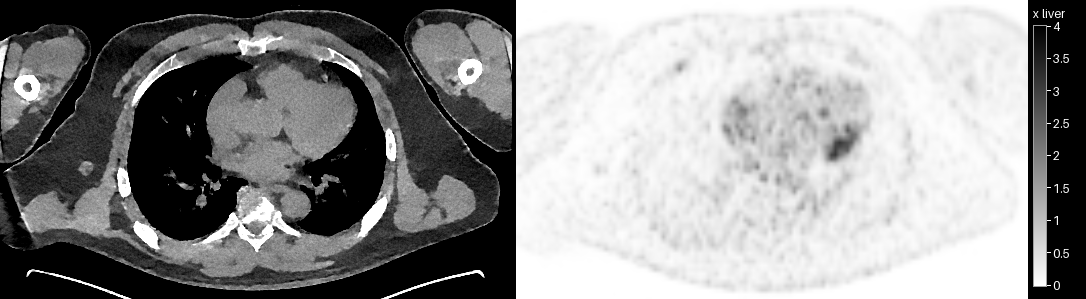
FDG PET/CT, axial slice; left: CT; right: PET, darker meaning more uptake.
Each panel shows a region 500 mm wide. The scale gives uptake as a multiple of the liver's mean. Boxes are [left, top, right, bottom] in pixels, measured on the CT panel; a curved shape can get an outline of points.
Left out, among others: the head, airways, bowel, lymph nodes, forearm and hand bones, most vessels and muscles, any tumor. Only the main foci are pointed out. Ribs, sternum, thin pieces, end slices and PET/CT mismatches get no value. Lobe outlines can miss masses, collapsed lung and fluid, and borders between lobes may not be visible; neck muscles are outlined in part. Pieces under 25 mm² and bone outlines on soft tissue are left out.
Thoracic level.
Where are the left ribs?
At [329, 48, 359, 73] and [386, 128, 396, 158] and outline 385,196 387,203 379,218 364,235 360,235 366,214 and outline 277,212 289,227 317,242 293,236 275,226 273,218.
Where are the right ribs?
Outline 174,54 171,64 169,59 163,67 182,66 161,73 134,101 135,94 143,80 158,65 and [117, 168, 130, 195] and outline 233,213 237,224 225,236 192,248 221,229 and [134, 222, 157, 247].
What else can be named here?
Right humerus: [14, 73, 39, 98]; mean uptake 0.2 times the liver's
Right middle lobe: [130, 60, 251, 161]; mean uptake 0.2 times the liver's
Right ventricle: [255, 64, 317, 109]; mean uptake 0.8 times the liver's
Left lower lobe: [298, 172, 383, 235]; mean uptake 0.3 times the liver's
Right upper lobe: [196, 55, 235, 65]
Left upper lobe: outline 328,63 341,64 352,70 374,99 386,141 386,161 381,178 370,174 318,174 305,169 308,164 337,149 355,128 359,117 355,93 338,70; mean uptake 0.3 times the liver's
Right lower lobe: [127, 146, 246, 240]; mean uptake 0.3 times the liver's
Aorta: [237, 101, 275, 134] and [281, 190, 311, 218]; mean uptake 0.8 times the liver's
Left atrium: [235, 142, 293, 179]; mean uptake 0.8 times the liver's
Left humerus: [459, 58, 483, 83]; mean uptake 0.2 times the liver's
Right atrium: [206, 82, 240, 143]; mean uptake 1.2 times the liver's
Vertebrae (parts of two levels): [238, 222, 252, 235] and [261, 224, 272, 235] and [247, 235, 269, 251]
Left deep back muscles: [261, 239, 310, 264]; mean uptake 0.3 times the liver's
Sternum: [238, 37, 267, 54]
Right deep back muscles: [203, 241, 251, 269]; mean uptake 0.3 times the liver's
Left ventricle: [297, 94, 342, 143]; mean uptake 1.0 times the liver's
Myocardium: [283, 84, 354, 156]; mean uptake 1.4 times the liver's